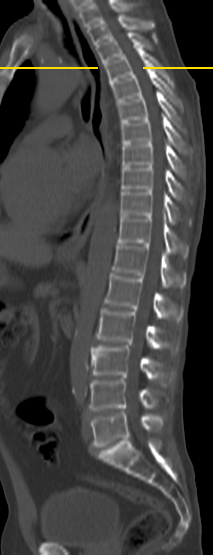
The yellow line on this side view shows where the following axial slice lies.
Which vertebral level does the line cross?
The line crosses the T4 vertebral body.
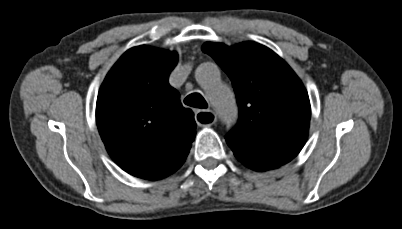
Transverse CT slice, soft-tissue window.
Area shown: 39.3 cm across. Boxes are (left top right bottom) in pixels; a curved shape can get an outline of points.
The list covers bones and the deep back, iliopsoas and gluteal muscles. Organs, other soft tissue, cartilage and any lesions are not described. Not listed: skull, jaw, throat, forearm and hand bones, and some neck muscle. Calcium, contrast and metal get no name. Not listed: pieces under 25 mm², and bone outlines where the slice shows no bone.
Labeled structures:
- T4 vertebra: (196 129 224 160) and (194 169 225 188)
- Part of T5: (196 165 224 174) and (182 181 190 186)
- Left 2nd rib: (249 35 282 55)
- Left 3rd rib: (308 82 319 117)
- Left 4th rib: (297 135 316 164)
- Left 5th rib: (227 160 236 170)
- Right 2nd rib: (123 36 148 51)
- Right 3rd rib: (86 79 98 129)
- Right 4th rib: outline 102,156 113,162 123,172 150,186 133,186 120,180 112,174
- Sternum: (175 24 217 41)
- Left scapula: outline 348,120 352,121 352,127 339,139 338,156 319,181 318,197 306,201 336,154 337,125
- Right scapula: outline 50,120 64,125 67,155 86,180 92,194 99,200 84,195 84,183 66,159 63,138 49,127
- Left deep back muscles: (216 176 247 197)
- Right deep back muscles: (176 179 205 198)